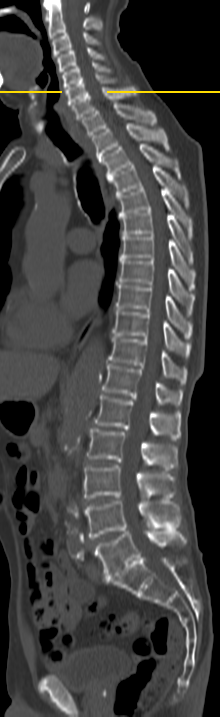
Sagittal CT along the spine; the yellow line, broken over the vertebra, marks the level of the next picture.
The line crosses the C6 vertebral body.
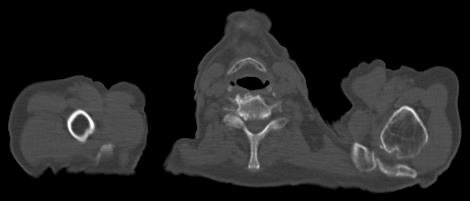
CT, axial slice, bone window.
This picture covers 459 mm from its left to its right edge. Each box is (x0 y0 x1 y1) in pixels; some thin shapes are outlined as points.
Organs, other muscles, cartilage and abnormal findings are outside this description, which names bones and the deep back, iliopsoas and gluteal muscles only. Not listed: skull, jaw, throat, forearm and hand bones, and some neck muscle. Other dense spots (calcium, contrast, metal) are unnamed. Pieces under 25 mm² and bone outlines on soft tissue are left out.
Anatomy:
C6 vertebra: (231 93 281 118)
Part of C7: outline 226,115 241,119 242,125 254,135 274,119 287,119 282,128 266,132 256,144 258,168 249,168 249,142 240,128 227,125 223,120
Left clavicle: (351 143 376 170)
Left humerus: (380 105 427 160)
Right humerus: (67 109 95 142)
Left scapula: (375 154 415 177)
Right scapula: (97 144 112 159)
Left deep back muscles (part): (260 138 287 161)
Right deep back muscles (part): (214 135 244 160)